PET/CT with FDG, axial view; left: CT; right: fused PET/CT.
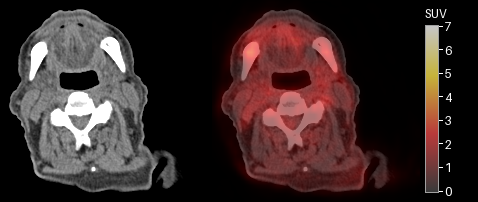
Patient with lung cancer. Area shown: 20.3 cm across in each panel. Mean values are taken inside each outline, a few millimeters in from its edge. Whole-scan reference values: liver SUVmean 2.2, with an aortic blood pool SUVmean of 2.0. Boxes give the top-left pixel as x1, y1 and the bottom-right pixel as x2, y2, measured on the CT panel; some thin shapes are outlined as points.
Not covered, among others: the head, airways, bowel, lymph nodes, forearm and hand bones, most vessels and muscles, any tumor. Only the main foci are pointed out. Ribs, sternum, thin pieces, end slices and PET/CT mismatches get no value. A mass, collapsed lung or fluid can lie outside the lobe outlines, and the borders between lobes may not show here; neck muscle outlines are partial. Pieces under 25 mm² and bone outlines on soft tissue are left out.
Level of the middle cervical spine.
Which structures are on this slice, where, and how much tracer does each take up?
Cervical vertebrae (parts of two levels): x1=68 y1=92 x2=87 y2=102 and outline 90,100 94,111 103,103 109,103 109,114 104,122 96,122 87,131 90,145 82,142 76,148 74,132 65,125 54,124 51,114 56,109 65,114 68,103 71,108 84,108; mean SUV 1.4